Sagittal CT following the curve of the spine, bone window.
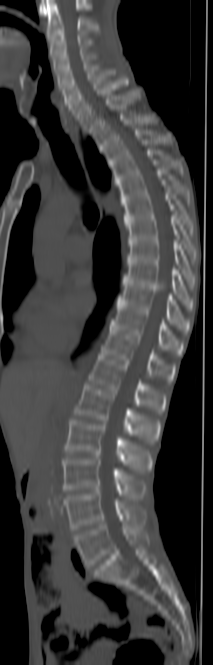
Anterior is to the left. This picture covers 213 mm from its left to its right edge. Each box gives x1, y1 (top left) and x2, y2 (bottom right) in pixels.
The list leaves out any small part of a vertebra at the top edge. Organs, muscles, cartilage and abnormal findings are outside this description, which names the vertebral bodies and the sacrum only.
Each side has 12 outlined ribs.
Numbering runs down from C1 and counts 12 vertebrae as thoracic, with or without ribs. That leaves six lumbar vertebrae above the sacrum. Such a spine can be numbered in other ways too.
Vertebral levels from the top down:
C2: x1=47 y1=0 x2=63 y2=39 (only partly shown)
C3: x1=50 y1=40 x2=66 y2=54
C4: x1=54 y1=55 x2=69 y2=69
C5: x1=57 y1=70 x2=73 y2=85
C6: x1=63 y1=85 x2=77 y2=100
C7: x1=70 y1=99 x2=87 y2=114
T1: x1=82 y1=113 x2=98 y2=129
T2: x1=94 y1=125 x2=114 y2=145
T3: x1=104 y1=140 x2=125 y2=160
T4: x1=113 y1=159 x2=137 y2=179
T5: x1=118 y1=175 x2=145 y2=199
T6: x1=124 y1=200 x2=151 y2=219
T7: x1=126 y1=215 x2=157 y2=239
T8: x1=130 y1=244 x2=158 y2=259
T9: x1=129 y1=263 x2=158 y2=284
T10: x1=119 y1=283 x2=156 y2=309
T11: x1=112 y1=309 x2=146 y2=334
T12: x1=102 y1=335 x2=137 y2=360
L1: x1=91 y1=359 x2=125 y2=389
L2: x1=75 y1=388 x2=113 y2=419
L3: x1=67 y1=420 x2=104 y2=449
L4: x1=64 y1=460 x2=98 y2=489
L5: x1=66 y1=495 x2=102 y2=526
L6: x1=75 y1=529 x2=113 y2=564
Sacrum and coccyx: x1=95 y1=550 x2=192 y2=654